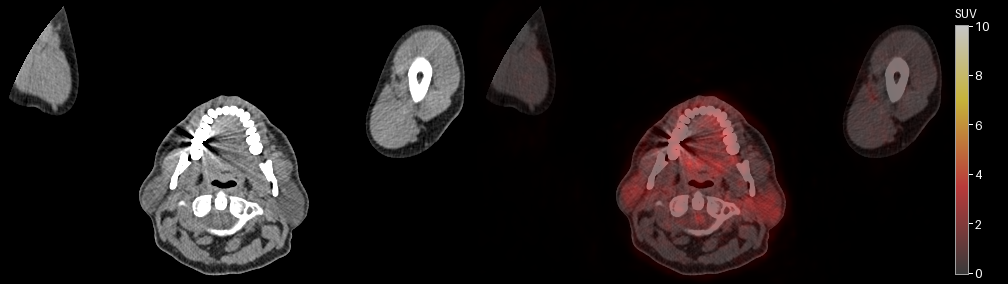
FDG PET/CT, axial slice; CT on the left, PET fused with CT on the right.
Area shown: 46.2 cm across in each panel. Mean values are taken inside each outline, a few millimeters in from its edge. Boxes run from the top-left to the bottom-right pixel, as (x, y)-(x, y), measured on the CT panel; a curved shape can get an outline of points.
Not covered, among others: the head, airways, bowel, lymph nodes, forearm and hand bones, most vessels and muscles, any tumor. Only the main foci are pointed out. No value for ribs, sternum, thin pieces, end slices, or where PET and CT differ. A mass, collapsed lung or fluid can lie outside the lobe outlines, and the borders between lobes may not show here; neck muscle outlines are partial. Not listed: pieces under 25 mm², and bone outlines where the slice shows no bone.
Level of the upper cervical spine.
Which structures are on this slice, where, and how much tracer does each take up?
Left humerus (409, 57)-(431, 101): SUVmean 0.4. Cervical vertebrae (parts of two levels), (192, 196)-(210, 216) and (215, 196)-(225, 208) and outline (231, 197) (256, 203) (262, 213) (246, 219) (241, 227) (228, 235) (212, 233) (212, 229) (228, 231) (240, 221) (231, 212), SUVmean 1.4.
Focal uptake at the level of the upper neck, right of the midline, in front of the spine, at (210, 160)-(214, 166): peak SUV 4.0 in this picture.